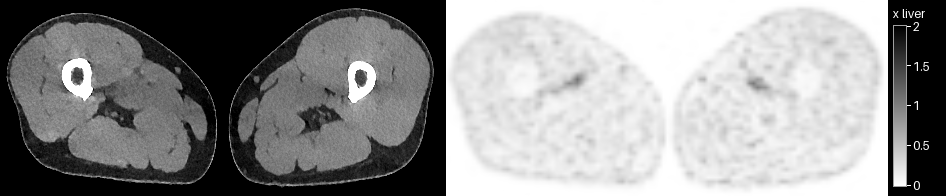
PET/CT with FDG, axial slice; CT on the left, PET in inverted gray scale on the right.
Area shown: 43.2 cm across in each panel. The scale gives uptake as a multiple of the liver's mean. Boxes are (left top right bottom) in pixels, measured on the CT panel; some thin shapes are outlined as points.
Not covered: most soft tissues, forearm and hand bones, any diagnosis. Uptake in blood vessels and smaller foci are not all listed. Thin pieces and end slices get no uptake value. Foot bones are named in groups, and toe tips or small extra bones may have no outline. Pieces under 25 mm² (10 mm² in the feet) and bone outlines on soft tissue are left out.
The slice passes through the thighs.
[{"structure": "left femur", "location": "(348 60 376 102)", "uptake": "mean uptake 0.1 times the liver's"}, {"structure": "right femur", "location": "(61 57 92 99)", "uptake": "mean uptake 0.1 times the liver's"}]